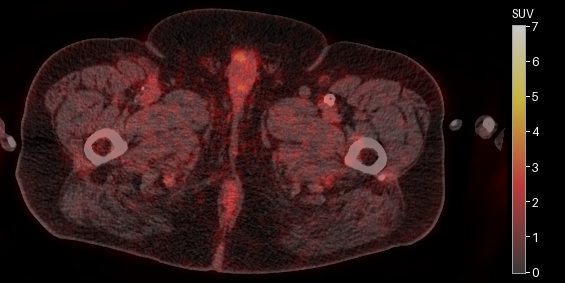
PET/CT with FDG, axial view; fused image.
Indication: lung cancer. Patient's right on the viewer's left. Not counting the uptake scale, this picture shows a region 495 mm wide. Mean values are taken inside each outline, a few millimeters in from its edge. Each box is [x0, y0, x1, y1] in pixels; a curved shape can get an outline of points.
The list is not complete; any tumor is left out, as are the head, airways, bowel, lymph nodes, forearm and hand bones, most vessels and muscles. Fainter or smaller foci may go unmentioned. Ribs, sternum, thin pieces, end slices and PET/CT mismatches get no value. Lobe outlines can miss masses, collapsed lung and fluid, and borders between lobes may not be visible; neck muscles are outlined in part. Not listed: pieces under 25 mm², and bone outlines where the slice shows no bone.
Upper thighs.
Structures:
Left gluteus maximus: [289, 190, 397, 250]; SUVmean 0.6
Right gluteus maximus: [67, 180, 165, 235]; SUVmean 0.5
Left femur: [345, 137, 386, 176]; SUVmean 0.8
Right femur: [84, 128, 127, 165]; SUVmean 1.1